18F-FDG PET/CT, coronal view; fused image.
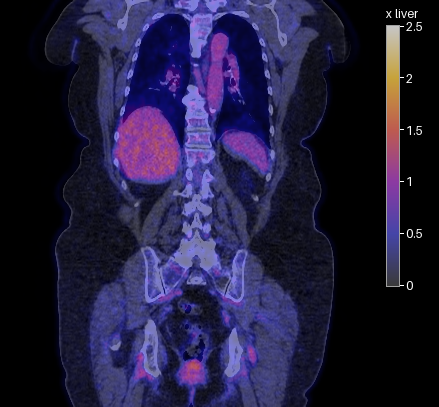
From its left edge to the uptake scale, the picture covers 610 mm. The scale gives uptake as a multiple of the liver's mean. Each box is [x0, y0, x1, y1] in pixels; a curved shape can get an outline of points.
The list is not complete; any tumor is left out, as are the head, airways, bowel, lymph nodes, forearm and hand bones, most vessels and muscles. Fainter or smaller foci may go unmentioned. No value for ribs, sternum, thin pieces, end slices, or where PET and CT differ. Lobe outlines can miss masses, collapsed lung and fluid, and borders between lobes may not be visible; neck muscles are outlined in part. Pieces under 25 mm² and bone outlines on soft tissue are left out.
The plane lies in the back part of the trunk.
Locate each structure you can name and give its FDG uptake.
| Structure | Location | Uptake |
|---|---|---|
| liver | [117, 108, 180, 185] | here 1.1 times the whole liver's mean |
| lower lobe of the left lung | [216, 61, 268, 145] and [224, 63, 226, 68] | about 0.3 x liver |
| lower lobe of the right lung | [124, 56, 189, 145] | about 0.4 x liver |
| upper lobe of the left lung | [214, 15, 261, 65] | about 0.3 x liver |
| upper lobe of the right lung | [135, 16, 188, 69] | about 0.3 x liver |
| spleen | [222, 133, 266, 178] | about 0.7 x liver |
| aorta | [207, 35, 227, 113] | about 0.9 x liver |
| left paraspinal muscles | [206, 193, 236, 248] | about 0.3 x liver |
| right paraspinal muscles | [167, 206, 186, 241] | - |
| left gluteus maximus | [251, 278, 295, 406] | about 0.3 x liver |
| right gluteus maximus | [93, 283, 125, 406] | about 0.3 x liver |
| left gluteus medius | [245, 255, 264, 308] | about 0.3 x liver |
| right gluteus medius | [122, 252, 143, 304] | about 0.2 x liver |
| left iliac bone | [226, 249, 247, 302] | about 0.5 x liver |
| left pelvic bone | [226, 329, 242, 375] | about 0.4 x liver |
| right iliac bone | [141, 246, 163, 302] | about 0.4 x liver |
| right pelvic bone | [141, 319, 160, 375] | about 0.3 x liver |
| sacrum | [160, 258, 191, 292] and [200, 261, 230, 295] and [187, 274, 205, 284] | about 0.4 x liver |
| right femur | [112, 343, 119, 349] | - |
| left scapula | outline 270,0 276,0 273,9 277,15 279,30 283,32 286,38 283,46 278,39 277,22 272,10 264,5 250,5 247,3 266,4 | - |
| right scapula | outline 125,0 146,0 134,3 130,7 127,13 125,28 122,30 118,27 118,20 122,18 126,12 | about 0.4 x liver |
| vertebrae (parts of 14 levels) | [191, 0, 198, 2] and [179, 0, 196, 9] and [207, 0, 225, 9] and [193, 15, 211, 28] and [195, 29, 207, 41] and [201, 42, 204, 44] and [190, 101, 203, 115] and [189, 116, 209, 129] and [187, 132, 210, 147] and [187, 149, 210, 164] and [186, 168, 191, 179] and outline 206,170 214,178 204,183 205,195 203,197 201,192 202,177 203,173 and [173, 184, 189, 197] and [206, 184, 213, 197] and [187, 195, 206, 214] and [182, 203, 187, 214] and [207, 208, 211, 214] and outline 196,212 201,223 201,227 191,226 189,236 186,233 186,223 190,225 191,224 and [182, 223, 186, 233] and [203, 225, 207, 232] and [208, 225, 210, 230] and [185, 231, 209, 249] and [177, 239, 215, 261] | about 0.6 x liver |
| right ribs | [153, 13, 162, 18] and [184, 13, 190, 19] and [143, 23, 148, 30] and [135, 38, 140, 46] and [132, 53, 137, 60] and [128, 70, 132, 78] and [125, 86, 129, 96] and [120, 107, 124, 115] and [114, 132, 119, 141] and [114, 158, 118, 166] and [122, 180, 125, 188] and [135, 202, 138, 205] | - |
| left ribs | [234, 12, 248, 17] and [214, 13, 223, 18] and [252, 23, 257, 30] and [260, 38, 264, 46] and [261, 53, 266, 60] and [265, 70, 269, 77] and [267, 86, 271, 94] and [268, 104, 272, 115] and [269, 126, 273, 135] and [270, 151, 273, 157] and [267, 174, 270, 181] and [252, 195, 257, 200] | - |